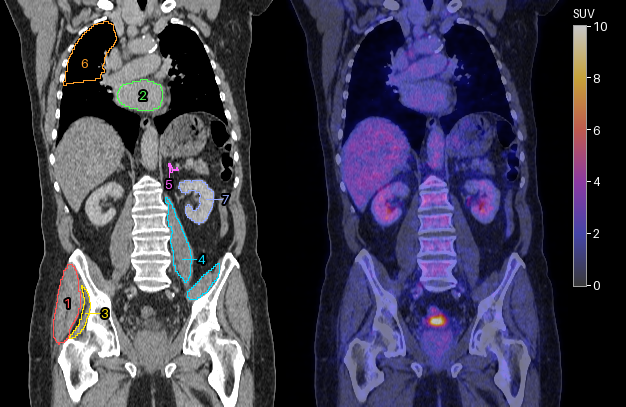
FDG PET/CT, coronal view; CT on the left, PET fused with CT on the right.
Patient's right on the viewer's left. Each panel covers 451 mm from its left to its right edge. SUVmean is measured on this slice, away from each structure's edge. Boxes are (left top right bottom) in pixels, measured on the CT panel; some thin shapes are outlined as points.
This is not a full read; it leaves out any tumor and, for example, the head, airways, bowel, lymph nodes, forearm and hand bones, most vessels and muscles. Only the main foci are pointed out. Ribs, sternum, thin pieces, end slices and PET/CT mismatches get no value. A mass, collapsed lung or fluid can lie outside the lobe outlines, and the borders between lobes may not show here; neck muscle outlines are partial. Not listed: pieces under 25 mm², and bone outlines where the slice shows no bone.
The plane lies in the middle of the trunk.
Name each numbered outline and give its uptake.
1: right gluteus medius, mean SUV 1.1
2: left atrium, mean SUV 2.3
3: right gluteus minimus, mean SUV 1.2
4: left iliopsoas muscle, mean SUV 1.2
5: left adrenal
6: upper lobe of the right lung, mean SUV 0.6
7: left kidney, mean SUV 2.6
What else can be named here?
Right adrenal: (116 163 124 173)
Right kidney: (85 182 123 226); mean SUV 3.3
Liver: (54 118 124 211); mean SUV 3.0
Lower lobe of the left lung: (154 81 226 132); mean SUV 0.7
Lower lobe of the right lung: (57 90 138 151); mean SUV 0.7
Middle lobe of the right lung: (63 79 111 97); mean SUV 0.8
Upper lobe of the left lung: (159 24 214 97); mean SUV 0.6
Pancreas: (190 159 207 173); mean SUV 1.6
Stomach with its contents: (161 114 205 158); mean SUV 1.7
Left lobe of the thyroid: (136 0 153 23)
Right lobe of the thyroid: (126 0 135 22); mean SUV 1.9
Aorta: (140 126 158 170) and (128 39 153 53); mean SUV 2.6
Left iliac vein: (173 285 176 290)
Right iliac vein: (130 285 133 288)
Portal or splenic vein: (185 159 192 166)
Pulmonary artery: (112 54 158 80); mean SUV 2.3
Left gluteus medius: (226 268 249 335); mean SUV 1.1
Left gluteus minimus: (215 287 231 335); mean SUV 1.1
Right iliopsoas muscle: outline 128,197 131,201 128,212 131,225 129,234 131,247 127,267 116,279 113,292 109,295 96,286 89,264 96,264 105,278 114,278 114,264 110,258 112,234 114,233 115,223; mean SUV 1.0
Left iliac bone and acetabulum: outline 227,251 231,253 238,265 237,267 234,265 231,268 214,302 214,316 219,327 214,331 203,331 194,339 199,347 198,353 184,353 183,343 191,316 191,308 195,300 207,293 219,277 220,266; mean SUV 1.5
Left ischiopubic ramus and ischium: (165 362 174 376); mean SUV 1.6
Right iliac bone and acetabulum: outline 75,249 80,249 92,282 109,298 109,316 116,332 119,347 117,355 103,355 101,351 104,339 87,327 91,310 90,296 75,264 68,262; mean SUV 1.4
Right ischiopubic ramus and ischium: (126 362 135 376)
Sacrum: (140 285 162 292)
Left clavicle: (161 0 174 12); mean SUV 1.1
Right clavicle: (98 0 111 10); mean SUV 0.9
Left femur: (193 326 243 406); mean SUV 1.0
Right femur: (58 328 106 400); mean SUV 1.0
Vertebrae (parts of five levels): (134 176 160 188) and (132 189 166 209) and (132 214 167 233) and (131 236 169 256) and (131 259 169 282); mean SUV 2.9
Right ribs: (93 17 105 23) and (79 28 86 35) and (68 45 73 52) and (63 60 66 67) and (60 75 64 82) and (57 92 61 98) and (55 109 59 117) and (52 129 55 140) and (49 154 53 164) and (54 182 58 190) and (65 206 67 211)
Left ribs: (171 19 182 23) and (190 28 197 35) and (203 45 208 52) and (210 60 214 68) and (215 77 219 83) and (220 92 223 100) and (224 111 230 119) and (232 131 235 140) and (234 154 237 160) and (234 178 237 187)
On PET there is increased uptake at (193 203 198 213), in or next to the left kidney (SUV up to 5.2 here). On PET there is increased uptake at (94 195 95 200) and (98 204 105 218), in or next to the right kidney (highest among them: SUV up to 5.5 here).
Further areas of uptake in the abdomen or pelvis: (141 313 160 325); peak above the display maximum of SUV 10.